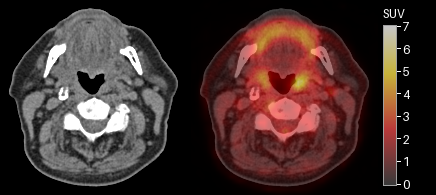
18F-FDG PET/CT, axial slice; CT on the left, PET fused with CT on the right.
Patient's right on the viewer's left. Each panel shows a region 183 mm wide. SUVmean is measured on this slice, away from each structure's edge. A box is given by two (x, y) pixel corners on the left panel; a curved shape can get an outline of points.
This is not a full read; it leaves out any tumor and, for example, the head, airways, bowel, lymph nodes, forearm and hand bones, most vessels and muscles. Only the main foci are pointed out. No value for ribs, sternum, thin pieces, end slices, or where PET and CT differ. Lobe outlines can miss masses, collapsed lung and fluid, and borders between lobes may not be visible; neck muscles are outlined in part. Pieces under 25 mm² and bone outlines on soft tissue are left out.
Level of the upper cervical spine.
| Structure | Location | Uptake |
|---|---|---|
| cervical vertebrae (parts of two levels) | (81, 98)-(108, 118) and (117, 104)-(128, 117) and (78, 106)-(85, 117) and outline (69, 113) (76, 116) (84, 132) (99, 133) (103, 130) (102, 134) (90, 140) (80, 129) (64, 128) (64, 118) and (109, 113)-(128, 129) and (106, 119)-(122, 132) | SUVmean 1.9 |
Focal uptake at the level of the upper neck, left of the midline, in front of the spine, at (100, 71)-(118, 91): peak SUV 5.6 in this picture. Increased uptake at the level of the upper neck, over 4 cm in front of the spine, near the midline covers (63, 22)-(124, 58) (peak SUV 4.4 in this picture). There is a focus of increased uptake at the level of the upper neck, right of the midline, in front of the spine (peak SUV 4.2 in this picture), at (64, 70)-(78, 88). Focal uptake at the level of the upper neck, right of the midline, next to the spine, at (76, 101)-(82, 108): peak SUV 3.1 in this picture. At the edge of a vertebra, degenerative change or muscle can take up FDG; infection, inflammation or a tumor can look the same.